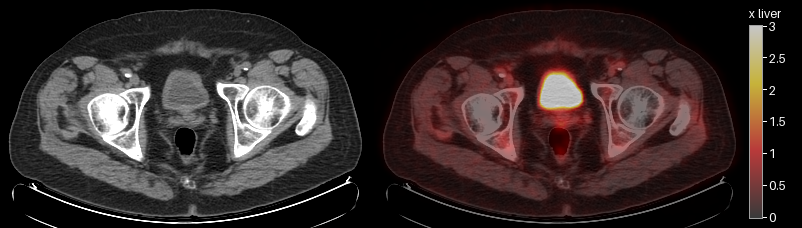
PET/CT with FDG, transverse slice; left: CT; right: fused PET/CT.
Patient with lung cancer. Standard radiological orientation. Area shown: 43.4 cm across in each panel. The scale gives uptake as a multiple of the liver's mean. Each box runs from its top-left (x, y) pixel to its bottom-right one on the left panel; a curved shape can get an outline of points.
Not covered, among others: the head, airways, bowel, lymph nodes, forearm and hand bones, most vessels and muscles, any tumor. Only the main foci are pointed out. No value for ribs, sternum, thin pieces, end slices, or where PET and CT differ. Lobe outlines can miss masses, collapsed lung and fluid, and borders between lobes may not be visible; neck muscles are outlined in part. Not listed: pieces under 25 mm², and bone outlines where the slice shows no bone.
Pelvis.
| Structure | Location | Uptake |
|---|---|---|
| urinary bladder | (162, 69) to (209, 110) | peak above 3 times the liver's mean, the top of the scale |
| left external iliac or femoral artery | (241, 62) to (250, 69) | - |
| right external iliac or femoral artery | (123, 69) to (131, 77) | - |
| left external iliac or femoral vein | (233, 66) to (241, 76) | - |
| right external iliac or femoral vein | (130, 74) to (139, 85) | - |
| left gluteus maximus | outline (322, 127) (329, 133) (327, 143) (302, 163) (265, 182) (235, 193) (217, 195) (207, 190) (208, 183) (218, 175) (303, 139) | mean uptake 0.3 times the liver's |
| right gluteus maximus | outline (48, 137) (101, 153) (134, 168) (164, 183) (170, 194) (166, 198) (156, 198) (90, 175) (47, 152) (44, 142) | mean uptake 0.3 times the liver's |
| right gluteus medius | (38, 82) to (68, 137) | mean uptake 0.4 times the liver's |
| right gluteus minimus | (64, 89) to (84, 131) | - |
| left iliopsoas | (247, 60) to (275, 85) | mean uptake 0.3 times the liver's |
| right iliopsoas | (91, 65) to (121, 89) | mean uptake 0.4 times the liver's |
| left acetabulum, superior pubic ramus and ischium | outline (218, 84) (246, 86) (247, 94) (236, 105) (238, 116) (244, 122) (248, 120) (270, 131) (237, 157) (234, 156) (235, 131) (232, 114) (228, 103) (218, 91) | mean uptake 0.5 times the liver's |
| right hip bone around the acetabulum | (102, 88) to (148, 160) | mean uptake 0.5 times the liver's |
| left femur | (244, 86) to (293, 131) and (296, 100) to (316, 133) | mean uptake 0.1 times the liver's |
| right femur | (87, 93) to (128, 134) | mean uptake 0.2 times the liver's |